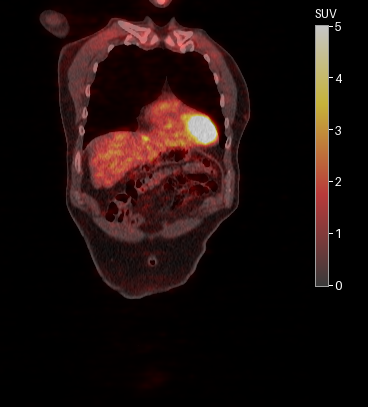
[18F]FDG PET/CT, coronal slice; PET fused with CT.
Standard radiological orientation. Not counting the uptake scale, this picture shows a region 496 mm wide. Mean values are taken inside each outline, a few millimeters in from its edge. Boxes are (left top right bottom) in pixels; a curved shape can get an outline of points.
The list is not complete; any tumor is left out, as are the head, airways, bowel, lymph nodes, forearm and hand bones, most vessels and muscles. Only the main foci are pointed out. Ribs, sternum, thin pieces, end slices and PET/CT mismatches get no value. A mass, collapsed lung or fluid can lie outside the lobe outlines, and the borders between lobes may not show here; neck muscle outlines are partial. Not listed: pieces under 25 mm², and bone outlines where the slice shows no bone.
The plane lies in the front part of the trunk.
Liver (86 131 172 188): SUVmean about 1.9. Right middle lobe (84 92 156 143): SUVmean about 0.2. Left upper lobe, (164 51 225 145), SUVmean about 0.2. Right upper lobe, (90 45 164 93), SUVmean about 0.2. The stomach is at (139 143 189 172), SUVmean about 1.1. The myocardium is at (194 114 216 143), peak over SUV 5, where the scale ends. The right ventricle is at (145 94 201 143), SUVmean about 2.1. The left clavicle is at (174 30 191 44), SUVmean about 1.3. The right clavicle is at (119 21 149 42), SUVmean about 1.2. The sternum is at (165 36 174 46) and (150 36 157 42). Right ribs: (124 36 130 44) and (108 45 113 52) and (94 64 97 72) and (85 86 89 97) and (82 107 86 117) and (79 126 83 134) and (75 152 79 170). Left ribs: (204 54 208 61) and (213 73 217 83) and (220 96 222 106) and (225 118 227 127) and (225 137 230 147).